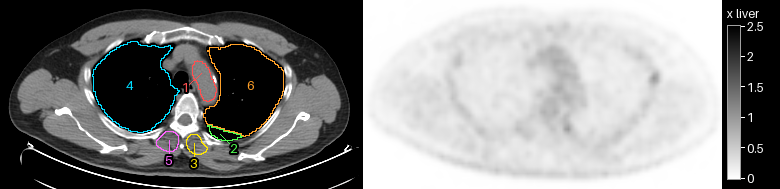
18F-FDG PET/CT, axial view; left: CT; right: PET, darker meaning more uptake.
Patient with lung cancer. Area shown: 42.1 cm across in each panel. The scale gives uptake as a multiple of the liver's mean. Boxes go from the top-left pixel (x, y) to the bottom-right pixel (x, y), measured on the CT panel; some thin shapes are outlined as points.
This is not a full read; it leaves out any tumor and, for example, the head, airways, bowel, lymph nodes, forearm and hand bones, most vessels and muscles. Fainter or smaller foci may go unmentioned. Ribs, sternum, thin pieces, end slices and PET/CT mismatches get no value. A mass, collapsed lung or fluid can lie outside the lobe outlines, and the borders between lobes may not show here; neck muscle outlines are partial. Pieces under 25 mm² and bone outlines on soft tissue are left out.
The slice passes through the chest.
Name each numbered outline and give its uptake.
1: aorta
2: left lower lobe
3: left deep back muscles, mean uptake 0.3 times the liver's
4: right upper lobe, mean uptake 0.2 times the liver's
5: right deep back muscles, mean uptake 0.3 times the liver's
6: left upper lobe, mean uptake 0.2 times the liver's
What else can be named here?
Left scapula: outline (301, 112) (306, 113) (308, 118) (305, 120) (299, 119) (286, 135) (267, 148) (262, 153) (263, 159) (252, 157) (240, 159) (238, 157) (241, 153) (255, 154) (271, 144) (288, 131)
Right scapula: outline (64, 107) (69, 109) (80, 126) (91, 136) (110, 146) (125, 145) (126, 149) (116, 148) (101, 152) (101, 145) (82, 130) (69, 114) (59, 115) (55, 112)
Sternum: (162, 27) to (212, 43)
Vertebrae (parts of two levels): (183, 94) to (193, 98) and (170, 98) to (198, 136)
Right ribs: (106, 40) to (119, 51) and (85, 69) to (89, 81) and (86, 90) to (93, 104) and outline (102, 116) (119, 128) (131, 133) (142, 134) (161, 128) (162, 130) (153, 138) (125, 137) (108, 127) (102, 120)
Left ribs: (241, 36) to (259, 48) and (284, 65) to (290, 76) and (284, 85) to (290, 98) and (255, 110) to (279, 137) and (202, 132) to (221, 144)